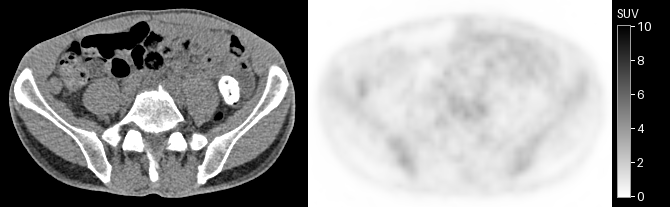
18F-FDG PET/CT, axial slice; CT on the left, PET in inverted gray scale on the right.
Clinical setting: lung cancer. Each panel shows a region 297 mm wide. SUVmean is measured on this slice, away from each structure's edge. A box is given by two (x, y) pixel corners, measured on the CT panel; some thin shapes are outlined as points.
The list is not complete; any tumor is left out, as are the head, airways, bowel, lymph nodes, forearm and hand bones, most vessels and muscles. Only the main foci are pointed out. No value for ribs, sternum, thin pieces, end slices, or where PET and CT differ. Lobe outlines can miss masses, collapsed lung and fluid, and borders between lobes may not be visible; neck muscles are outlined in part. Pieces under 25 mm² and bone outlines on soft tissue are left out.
Pelvis.
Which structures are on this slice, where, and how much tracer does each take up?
On this slice:
- Left iliac artery: (175, 81)-(181, 90)
- Right iliac artery: (127, 77)-(134, 83)
- Left iliac vein: (159, 81)-(183, 105)
- Right iliac vein: (121, 84)-(132, 102)
- Left deep back muscles: (161, 155)-(194, 193); SUVmean 1.0
- Right deep back muscles: (115, 154)-(148, 191); SUVmean 0.8
- Left gluteus medius: outline (283, 101) (286, 101) (285, 119) (274, 139) (248, 162) (229, 167) (227, 160) (236, 144); SUVmean 0.8
- Right gluteus medius: outline (21, 109) (34, 112) (71, 138) (83, 155) (83, 163) (73, 162) (41, 142) (25, 125) (19, 113); SUVmean 0.8
- Left psoas: (182, 77)-(217, 119); SUVmean 1.0
- Left iliacus: outline (259, 87) (262, 87) (262, 94) (249, 116) (229, 130) (213, 134) (213, 127) (237, 111); SUVmean 1.2
- Right psoas: (84, 78)-(120, 114); SUVmean 1.1
- Right iliacus: outline (44, 92) (61, 101) (79, 117) (91, 120) (94, 126) (86, 128) (65, 119) (47, 102); SUVmean 1.2
- Left ilium: outline (273, 65) (278, 65) (287, 77) (281, 101) (236, 140) (221, 170) (200, 184) (197, 174) (208, 146) (217, 137) (238, 128) (254, 112) (265, 93) (269, 68); SUVmean 1.9
- Right ilium: outline (24, 68) (29, 68) (38, 92) (57, 116) (74, 128) (95, 134) (110, 165) (109, 181) (102, 181) (88, 167) (84, 152) (72, 136) (16, 99) (14, 83); SUVmean 1.9
- Sacrum: (102, 129)-(119, 145) and (190, 134)-(207, 150) and (171, 134)-(187, 147) and (148, 154)-(155, 175) and (124, 136)-(132, 145)
- Vertebra: (120, 90)-(182, 132) and (127, 142)-(141, 150) and (170, 143)-(181, 150); SUVmean 2.2